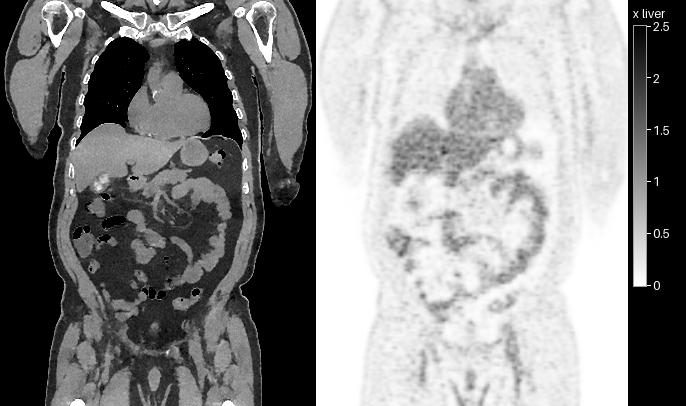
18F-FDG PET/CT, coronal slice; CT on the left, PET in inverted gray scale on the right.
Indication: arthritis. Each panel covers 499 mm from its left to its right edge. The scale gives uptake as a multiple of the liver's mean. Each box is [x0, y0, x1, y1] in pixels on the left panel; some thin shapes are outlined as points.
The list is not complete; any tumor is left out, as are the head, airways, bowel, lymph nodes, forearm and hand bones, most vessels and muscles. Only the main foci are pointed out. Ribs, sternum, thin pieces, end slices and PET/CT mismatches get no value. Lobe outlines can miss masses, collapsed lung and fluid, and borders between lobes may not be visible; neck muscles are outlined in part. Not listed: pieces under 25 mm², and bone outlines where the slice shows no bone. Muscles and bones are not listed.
The plane lies in the middle of the trunk.
Structures:
- Bladder: [151, 325, 157, 331]
- Gallbladder: [98, 180, 106, 186] and [90, 182, 93, 188] and [94, 176, 99, 180]
- Liver: [74, 122, 185, 190]; here 1.0 times the whole liver's mean
- Lower lobe of the left lung: [201, 122, 242, 146]; about 0.1 x liver
- Lower lobe of the right lung: outline 99,114 118,115 125,119 125,125 121,125 118,121 100,121 76,141 80,134 81,120 85,117; about 0.4 x liver
- Middle lobe of the right lung: [82, 81, 139, 119]; about 0.2 x liver
- Upper lobe of the left lung: [175, 37, 237, 125]; about 0.2 x liver
- Upper lobe of the right lung: [88, 36, 146, 85]; about 0.2 x liver
- Pancreas: [142, 167, 191, 196]; about 0.7 x liver
- Stomach with its contents: [180, 137, 207, 165] and [138, 181, 141, 185]; about 0.4 x liver
- Heart muscle: [165, 91, 211, 135]; about 0.7 x liver
- Right atrium: [127, 87, 152, 134]; about 0.8 x liver
- Left ventricle: [175, 97, 205, 130]; about 0.8 x liver
- Right ventricle: [149, 102, 174, 139]; about 0.8 x liver
- Aorta: [147, 60, 160, 99]
- Left external iliac or femoral artery: [193, 329, 199, 351]
- Left femoral vein: [188, 339, 195, 350]
- Portal or splenic vein: [127, 160, 132, 163]
- Right ventricular outflow tract where it becomes the main pulmonary artery: [162, 72, 181, 98]; about 0.9 x liver